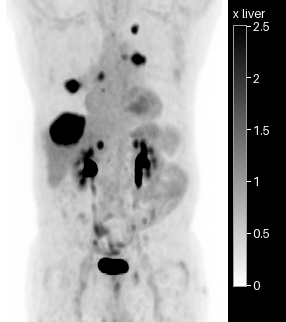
MIP of an FDG PET scan, anterior view, shoulders to thighs, in inverted gray scale.
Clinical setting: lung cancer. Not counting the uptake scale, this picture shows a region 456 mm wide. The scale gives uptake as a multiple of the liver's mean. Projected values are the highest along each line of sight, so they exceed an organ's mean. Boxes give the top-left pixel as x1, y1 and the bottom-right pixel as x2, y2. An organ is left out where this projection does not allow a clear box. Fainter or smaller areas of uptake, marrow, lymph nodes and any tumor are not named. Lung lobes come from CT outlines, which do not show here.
[{"structure": "heart", "location": "x1=82 y1=74 x2=163 y2=122", "uptake": "peak uptake 1.6 times the liver's mean"}, {"structure": "spleen", "location": "x1=140 y1=124 x2=180 y2=157", "uptake": "projected value about 0.8 x the liver's mean"}, {"structure": "left kidney", "location": "x1=127 y1=134 x2=160 y2=187", "uptake": "peak above 2.5 times the liver's mean, the top of the scale"}, {"structure": "right kidney", "location": "x1=68 y1=139 x2=101 y2=192", "uptake": "peak above 2.5 times the liver's mean, the top of the scale"}, {"structure": "urinary bladder", "location": "x1=95 y1=254 x2=129 y2=280", "uptake": "peak above 2.5 times the liver's mean, the top of the scale"}]
There is a focus of increased uptake in the right lung field, in or next to the right middle lobe (peak above 2.5 times the liver's mean, the top of the scale), at x1=63 y1=79 x2=82 y2=92. Increased uptake in the lower chest or upper abdomen, right of the midline covers x1=49 y1=111 x2=85 y2=145 (peak above 2.5 times the liver's mean, the top of the scale). There is a focus of increased uptake in the left lung field, in or next to the left upper lobe (peak above 2.5 times the liver's mean, the top of the scale), at x1=130 y1=52 x2=145 y2=65. A focus of increased uptake lies in the left lung field, in or next to the left upper lobe, at x1=130 y1=24 x2=138 y2=34; peak above 2.5 times the liver's mean, the top of the scale. Focal uptake in the chest, right of the midline, at x1=96 y1=71 x2=105 y2=82: peak uptake 2.4 times the liver's mean.